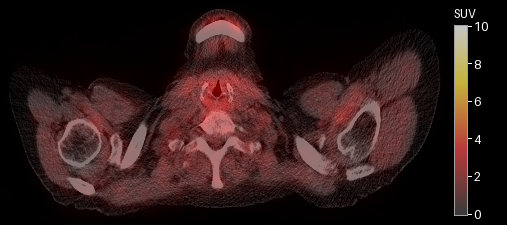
FDG PET/CT, transverse slice; PET fused with CT.
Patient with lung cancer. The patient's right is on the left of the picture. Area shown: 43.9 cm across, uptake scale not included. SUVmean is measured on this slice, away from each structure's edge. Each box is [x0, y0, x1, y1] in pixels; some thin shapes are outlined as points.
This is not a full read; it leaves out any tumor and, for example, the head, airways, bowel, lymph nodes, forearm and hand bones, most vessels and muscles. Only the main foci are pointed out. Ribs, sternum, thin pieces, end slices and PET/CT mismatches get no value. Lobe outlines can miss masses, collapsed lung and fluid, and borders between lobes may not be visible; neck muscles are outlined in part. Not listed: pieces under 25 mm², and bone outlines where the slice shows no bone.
Lower neck and top of the chest.
[{"structure": "right thyroid lobe", "location": "[192, 94, 199, 104]"}, {"structure": "left deep back muscles", "location": "[223, 152, 247, 180]", "uptake": "SUVmean 1.4"}, {"structure": "right deep back muscles", "location": "[185, 154, 210, 182]", "uptake": "SUVmean 1.5"}, {"structure": "left clavicle", "location": "[295, 136, 335, 172]", "uptake": "SUVmean 1.0"}, {"structure": "right clavicle", "location": "outline 143,123 145,134 136,158 127,167 117,169 132,138", "uptake": "SUVmean 0.9"}, {"structure": "left humerus", "location": "[337, 100, 380, 162]", "uptake": "SUVmean 0.7"}, {"structure": "right humerus", "location": "[58, 119, 101, 167]", "uptake": "SUVmean 0.8"}, {"structure": "left scapula", "location": "[346, 159, 372, 180] and [317, 136, 324, 152]", "uptake": "SUVmean 0.6"}, {"structure": "right scapula", "location": "[91, 136, 122, 167] and [69, 177, 93, 194]", "uptake": "SUVmean 1.1"}, {"structure": "vertebrae (parts of two levels)", "location": "[199, 112, 245, 133] and outline 197,137 202,138 211,151 219,151 229,138 235,137 252,144 252,153 245,153 233,145 226,146 218,163 222,187 213,187 213,163 208,155 201,150 182,150", "uptake": "SUVmean 2.2"}, {"structure": "right rib", "location": "[169, 140, 181, 150]"}]
A focus of increased uptake lies at the level of the lower neck, near the midline, next to the spine, at [201, 77, 241, 119]; peak SUV 4.1 in this picture. A focus of increased uptake lies at the level of the lower neck, over 4 cm in front of the spine, at [231, 22, 239, 29]; peak SUV 3.2 in this picture.